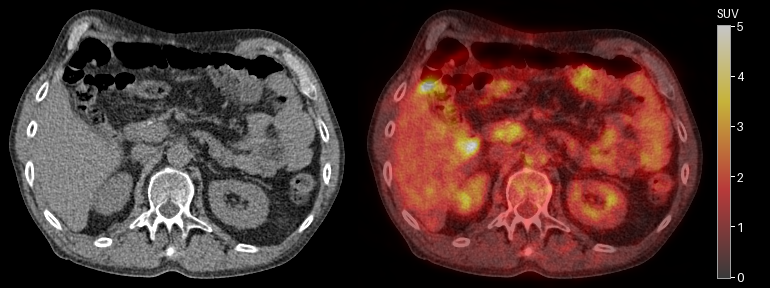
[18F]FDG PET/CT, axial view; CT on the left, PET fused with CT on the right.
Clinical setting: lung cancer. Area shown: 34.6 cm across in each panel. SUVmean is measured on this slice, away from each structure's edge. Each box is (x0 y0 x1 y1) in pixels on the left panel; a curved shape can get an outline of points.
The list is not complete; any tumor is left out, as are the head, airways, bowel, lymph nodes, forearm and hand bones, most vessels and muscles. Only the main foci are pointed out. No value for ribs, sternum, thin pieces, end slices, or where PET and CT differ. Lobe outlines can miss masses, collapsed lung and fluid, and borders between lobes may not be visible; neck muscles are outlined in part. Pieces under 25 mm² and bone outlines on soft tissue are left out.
Abdomen.
On this slice:
- Left kidney: (209 180 268 226); SUVmean 2.1
- Right kidney: (93 172 132 214); SUVmean 2.7
- Liver: (33 83 122 231); SUVmean 2.0 outside the focus
- Pancreas: (137 118 166 140); SUVmean 3.1
- Aorta: (167 143 189 166); SUVmean 2.0
- Inferior vena cava: (132 144 152 159); SUVmean 1.4
- Left deep back muscles: (178 232 242 268); SUVmean 1.0
- Right deep back muscles: (101 232 163 265); SUVmean 0.9
- Vertebra: (130 167 211 237) and (167 247 172 253); SUVmean 2.0
- Right ribs: (36 81 48 100) and (27 121 35 136) and (26 161 32 185) and (44 209 60 228) and (95 238 111 245)
- Left ribs: (318 120 328 140) and (324 163 329 182) and (300 215 313 230) and (237 244 257 251)
Focal uptake over the liver, at (105 141 119 153): peak above SUV 5, the top of the scale.
There is increased uptake at (63 81 76 91) (peak above SUV 5, the top of the scale).